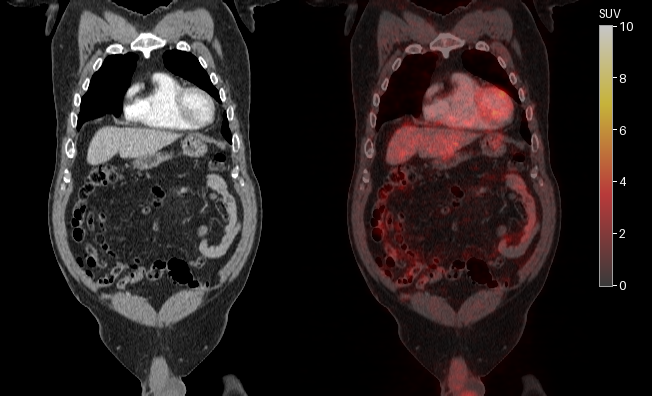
[18F]FDG PET/CT, coronal view; CT on the left, PET fused with CT on the right.
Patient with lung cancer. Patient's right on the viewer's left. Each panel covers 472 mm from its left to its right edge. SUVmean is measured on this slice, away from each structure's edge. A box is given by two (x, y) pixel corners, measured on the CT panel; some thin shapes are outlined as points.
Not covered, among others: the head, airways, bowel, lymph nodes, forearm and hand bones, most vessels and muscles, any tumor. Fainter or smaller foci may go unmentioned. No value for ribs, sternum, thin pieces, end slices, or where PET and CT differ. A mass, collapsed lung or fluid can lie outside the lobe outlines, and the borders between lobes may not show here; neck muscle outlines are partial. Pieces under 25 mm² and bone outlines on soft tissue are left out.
The plane lies in the front part of the trunk.
[{"structure": "liver", "location": "(87, 128)-(181, 164)", "uptake": "SUVmean 2.1"}, {"structure": "right middle lobe", "location": "(77, 84)-(128, 128)", "uptake": "SUVmean 0.4, well below the liver"}, {"structure": "left upper lobe", "location": "outline (167, 51) (180, 51) (181, 53) (191, 54) (205, 71) (208, 80) (215, 88) (219, 102) (195, 83) (171, 72) (164, 65) (164, 58) (162, 57) and (222, 116)-(230, 142)", "uptake": "SUVmean 0.4, well below the liver"}, {"structure": "right upper lobe", "location": "(89, 54)-(135, 87)", "uptake": "SUVmean 0.5, well below the liver"}, {"structure": "stomach", "location": "(181, 135)-(205, 157) and (133, 152)-(172, 170)", "uptake": "SUVmean 1.3, below the liver"}, {"structure": "myocardium", "location": "(173, 86)-(215, 128)", "uptake": "SUVmean 2.7, above the liver"}, {"structure": "right atrium", "location": "(124, 84)-(150, 121)", "uptake": "SUVmean 1.5, below the liver"}, {"structure": "left ventricle", "location": "(185, 92)-(210, 121)", "uptake": "SUVmean 2.9, above the liver"}, {"structure": "right ventricle", "location": "(137, 75)-(191, 130)", "uptake": "SUVmean 1.8, similar to the liver"}, {"structure": "sternum", "location": "(131, 34)-(163, 57)"}, {"structure": "right ribs", "location": "(107, 47)-(110, 52) and (94, 58)-(101, 68) and (82, 79)-(88, 89) and (74, 94)-(80, 106) and (71, 113)-(76, 127) and (65, 141)-(73, 153)"}, {"structure": "left ribs", "location": "(183, 43)-(189, 50) and (198, 58)-(205, 68) and (209, 73)-(216, 83) and (219, 88)-(224, 100) and (227, 107)-(232, 121) and (232, 135)-(238, 151)"}]